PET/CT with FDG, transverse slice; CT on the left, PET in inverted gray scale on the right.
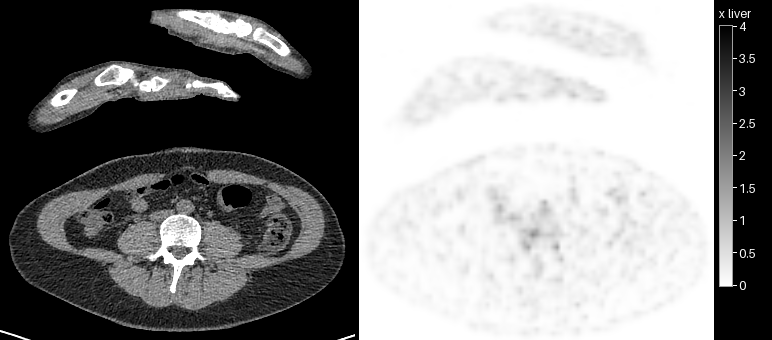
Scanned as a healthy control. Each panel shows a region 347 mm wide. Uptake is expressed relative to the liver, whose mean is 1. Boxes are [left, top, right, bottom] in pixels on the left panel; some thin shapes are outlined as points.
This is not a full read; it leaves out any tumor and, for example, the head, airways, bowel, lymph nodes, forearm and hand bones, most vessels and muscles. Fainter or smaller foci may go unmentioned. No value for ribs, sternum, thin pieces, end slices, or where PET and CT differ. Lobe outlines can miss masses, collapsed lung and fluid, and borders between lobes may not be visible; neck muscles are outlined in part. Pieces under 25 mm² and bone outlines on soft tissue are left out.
Abdomen.
The aorta is at [178, 200, 192, 213]. The left deep back muscles are at [180, 264, 244, 307], mean uptake 0.2 times the liver's. The right deep back muscles are at [112, 263, 170, 304], mean uptake 0.2 times the liver's. The left psoas is at [203, 221, 239, 256], mean uptake 0.2 times the liver's. Right psoas, [119, 220, 156, 253], mean uptake 0.2 times the liver's. The vertebra is at [149, 215, 202, 291], mean uptake 0.7 times the liver's.